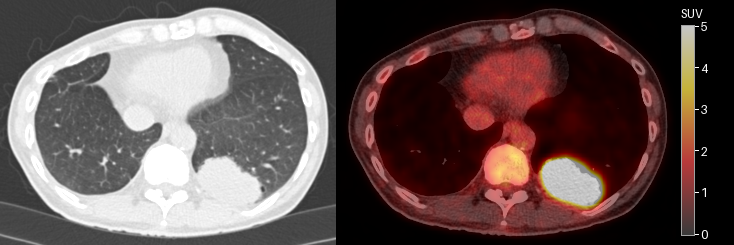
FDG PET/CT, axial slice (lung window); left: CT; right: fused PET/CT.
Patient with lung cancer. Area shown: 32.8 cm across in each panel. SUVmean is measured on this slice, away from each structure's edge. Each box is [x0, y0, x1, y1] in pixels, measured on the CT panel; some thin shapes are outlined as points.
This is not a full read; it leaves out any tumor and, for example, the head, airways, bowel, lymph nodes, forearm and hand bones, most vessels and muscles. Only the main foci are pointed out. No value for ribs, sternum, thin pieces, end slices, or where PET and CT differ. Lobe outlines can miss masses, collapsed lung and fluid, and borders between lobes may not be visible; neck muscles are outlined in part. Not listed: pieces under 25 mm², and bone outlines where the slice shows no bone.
Thoracic level.
[{"structure": "lower lobe of the left lung", "location": "[187, 75, 307, 196]", "uptake": "mean SUV 0.5"}, {"structure": "lower lobe of the right lung", "location": "[34, 75, 161, 194]", "uptake": "mean SUV 0.4"}, {"structure": "middle lobe of the right lung", "location": "[54, 53, 109, 80]", "uptake": "mean SUV 0.4"}, {"structure": "upper lobe of the left lung", "location": "[216, 35, 295, 83]", "uptake": "mean SUV 0.3"}, {"structure": "heart muscle", "location": "[170, 49, 213, 109]", "uptake": "mean SUV 1.5"}, {"structure": "left ventricle", "location": "[188, 53, 206, 82]", "uptake": "mean SUV 1.5"}, {"structure": "right ventricle", "location": "[131, 50, 189, 95]", "uptake": "mean SUV 1.6"}, {"structure": "aorta", "location": "[171, 126, 195, 149]", "uptake": "mean SUV 1.8"}, {"structure": "IVC", "location": "[124, 106, 153, 129]", "uptake": "mean SUV 1.8"}, {"structure": "left paraspinal muscles", "location": "[170, 203, 226, 225]", "uptake": "mean SUV 0.7"}, {"structure": "right paraspinal muscles", "location": "[104, 200, 159, 222]", "uptake": "mean SUV 0.6"}, {"structure": "sternum", "location": "[170, 26, 184, 38]"}, {"structure": "vertebrae (parts of two levels)", "location": "[145, 146, 189, 185] and [148, 189, 161, 194] and [174, 190, 184, 196] and outline 147,192 165,201 172,200 173,197 183,197 184,195 186,195 186,199 173,203 167,209 164,217 162,207 153,200 148,199 145,196", "uptake": "mean SUV 2.6"}, {"structure": "right ribs", "location": "[67, 49, 89, 63] and [37, 66, 52, 82] and [27, 92, 36, 111] and [25, 124, 32, 146] and [31, 156, 46, 180] and [56, 187, 84, 206]"}, {"structure": "left ribs", "location": "[261, 38, 276, 52] and [291, 60, 304, 74] and [302, 89, 310, 105] and [308, 121, 315, 140] and [294, 153, 307, 179] and [244, 193, 278, 214]"}]
Increased uptake in the chest, left of the midline, next to the lower lobe of the left lung covers [201, 157, 263, 207] (peak above the display maximum of SUV 5).